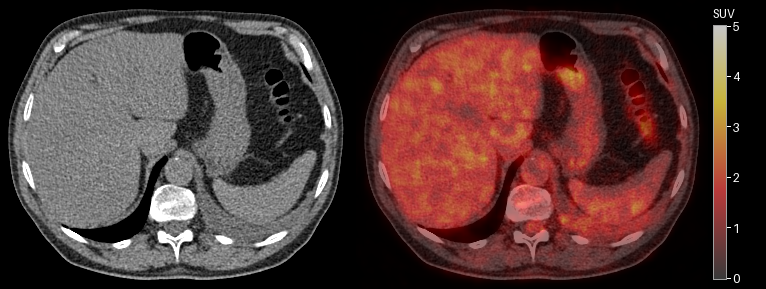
PET/CT with FDG, transverse slice; left: CT; right: fused PET/CT.
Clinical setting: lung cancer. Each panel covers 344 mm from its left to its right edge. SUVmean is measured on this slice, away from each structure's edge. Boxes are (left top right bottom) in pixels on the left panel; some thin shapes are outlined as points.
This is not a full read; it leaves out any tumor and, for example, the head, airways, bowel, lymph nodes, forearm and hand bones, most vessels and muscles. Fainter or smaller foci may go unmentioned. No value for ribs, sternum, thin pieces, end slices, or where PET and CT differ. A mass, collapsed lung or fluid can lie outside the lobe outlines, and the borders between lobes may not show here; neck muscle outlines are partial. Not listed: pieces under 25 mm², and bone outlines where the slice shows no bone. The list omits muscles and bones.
Lower chest and upper abdomen.
Liver (30 32 187 230): SUVmean 1.9. The right lower lobe is at outline 159,161 162,161 162,168 154,177 150,210 146,211 146,222 142,223 142,230 138,230 137,235 118,239 117,243 97,243 96,239 76,235 76,231 104,231 113,223 129,219 138,210 138,202 143,201 143,194 151,185 151,173 155,172, SUVmean 0.5. The spleen is at (213 152 316 230), SUVmean 1.6. Stomach, (180 28 254 176), SUVmean 1.2. Aorta, (163 157 192 180), SUVmean 1.3. Inferior vena cava: (138 144 146 151).